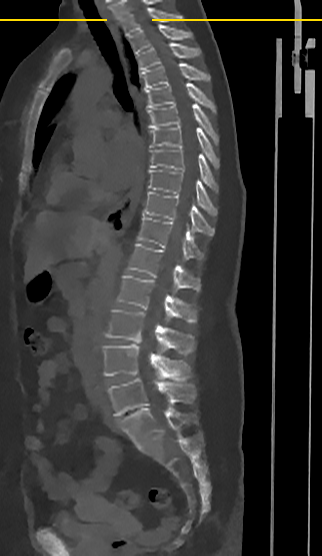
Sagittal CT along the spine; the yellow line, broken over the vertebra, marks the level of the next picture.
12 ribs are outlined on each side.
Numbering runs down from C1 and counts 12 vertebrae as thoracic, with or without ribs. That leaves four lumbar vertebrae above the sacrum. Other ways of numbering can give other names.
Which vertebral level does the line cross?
The slice is at T1.
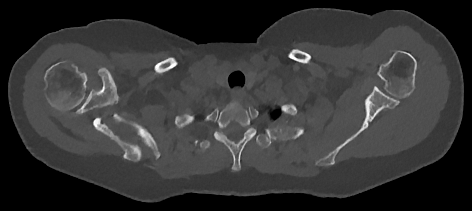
Axial CT, bone window.
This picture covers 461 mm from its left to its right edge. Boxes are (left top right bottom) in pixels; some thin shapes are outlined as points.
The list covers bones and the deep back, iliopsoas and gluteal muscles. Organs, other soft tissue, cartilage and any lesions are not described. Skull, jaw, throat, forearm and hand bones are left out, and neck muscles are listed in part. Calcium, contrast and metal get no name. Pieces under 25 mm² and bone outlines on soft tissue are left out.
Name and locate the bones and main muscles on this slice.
[{"structure": "T1", "location": "(218 106 249 127) and outline 215,134 226,137 233,145 238,145 244,136 252,136 241,149 238,157 240,166 238,170 233,170 232,152 215,138"}, {"structure": "part of T2", "location": "(245 129 269 148) and (199 140 212 150)"}, {"structure": "left rib 1", "location": "(280 104 296 116) and (250 108 258 117)"}, {"structure": "left rib 2", "location": "(265 127 300 140)"}, {"structure": "right rib 1", "location": "(175 115 196 128) and (202 110 218 120)"}, {"structure": "right rib 2", "location": "(187 139 197 143)"}, {"structure": "left clavicle", "location": "(285 48 309 62)"}, {"structure": "right clavicle", "location": "(155 56 180 72)"}, {"structure": "left humerus", "location": "(379 50 416 98)"}, {"structure": "right humerus", "location": "(44 60 86 112)"}, {"structure": "left scapula", "location": "outline 374,86 381,86 400,102 393,108 382,110 358,138 338,152 334,164 321,164 322,159 362,127 367,116 365,100"}, {"structure": "right scapula", "location": "outline 103,66 111,74 117,94 117,101 106,108 106,115 145,129 157,149 157,158 127,159 117,142 93,127 91,113 73,113 90,89 99,91 103,88 103,79 98,73"}, {"structure": "left paraspinal muscles", "location": "(241 143 270 165)"}, {"structure": "right paraspinal muscles", "location": "(200 143 230 167)"}]